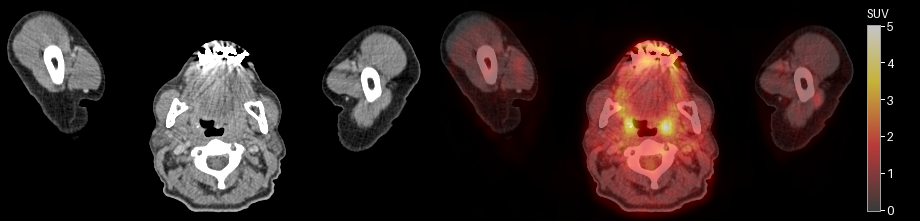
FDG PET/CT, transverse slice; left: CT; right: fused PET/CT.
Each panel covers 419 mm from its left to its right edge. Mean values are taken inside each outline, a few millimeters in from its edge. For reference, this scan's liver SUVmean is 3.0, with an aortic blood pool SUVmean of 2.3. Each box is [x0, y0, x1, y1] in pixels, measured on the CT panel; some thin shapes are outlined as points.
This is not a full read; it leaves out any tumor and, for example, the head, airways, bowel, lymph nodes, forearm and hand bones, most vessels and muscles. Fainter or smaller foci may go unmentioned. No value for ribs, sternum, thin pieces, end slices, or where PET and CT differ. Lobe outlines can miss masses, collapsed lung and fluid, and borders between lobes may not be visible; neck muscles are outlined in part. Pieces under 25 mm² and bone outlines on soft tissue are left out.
Level of the upper cervical spine.
[{"structure": "left humerus", "location": "[361, 67, 380, 101]", "uptake": "SUVmean 0.7"}, {"structure": "right humerus", "location": "[44, 44, 63, 84]", "uptake": "SUVmean 1.0"}, {"structure": "cervical vertebra", "location": "outline 214,139 229,144 231,152 237,149 234,144 242,147 235,168 222,179 222,188 219,188 219,179 200,169 191,154 196,147 204,147", "uptake": "SUVmean 1.8"}]
A focus of increased uptake lies at the level of the upper neck, left of the midline, in front of the spine, at [229, 123, 236, 131]; peak SUV 4.9 in this picture.